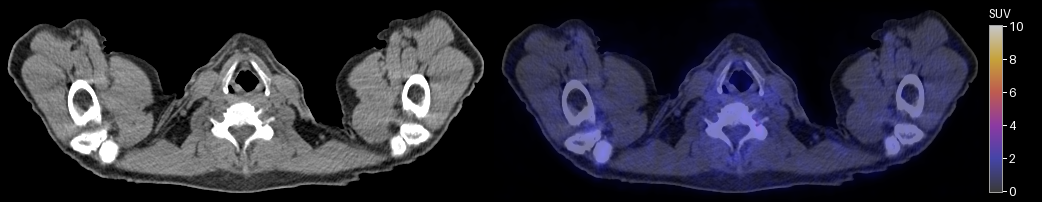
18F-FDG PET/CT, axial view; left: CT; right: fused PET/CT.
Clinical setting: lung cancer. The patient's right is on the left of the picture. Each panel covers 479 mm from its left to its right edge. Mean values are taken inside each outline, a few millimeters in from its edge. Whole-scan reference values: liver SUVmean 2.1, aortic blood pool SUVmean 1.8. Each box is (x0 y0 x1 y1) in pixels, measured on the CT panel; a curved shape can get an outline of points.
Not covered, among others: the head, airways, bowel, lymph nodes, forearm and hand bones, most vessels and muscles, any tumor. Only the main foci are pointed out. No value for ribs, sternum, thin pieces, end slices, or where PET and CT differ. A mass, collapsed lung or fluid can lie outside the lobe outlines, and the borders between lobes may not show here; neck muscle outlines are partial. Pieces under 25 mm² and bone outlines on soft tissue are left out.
Level of the middle cervical spine.
Left deep back muscles (part) (250 141 280 167): SUVmean 1.2. Right deep back muscles (part), (206 141 234 166), SUVmean 1.3. Left clavicle at (390 136 405 154). Right clavicle: (100 141 119 162). Left humerus (402 74 429 118): SUVmean 0.9. Right humerus, (68 79 102 127), SUVmean 0.8. The left scapula is at (401 123 429 144), SUVmean 1.3. Right scapula, (71 127 105 153), SUVmean 1.3. Cervical vertebrae (parts of three levels), (230 104 249 109) and outline 247,107 261,110 257,114 260,129 272,133 271,137 253,138 244,149 247,139 256,130 254,124 230,124 226,128 237,146 228,138 218,137 212,132 210,119 221,124 226,120 224,113 229,108 241,110 and (261 125 272 132), SUVmean 1.7.